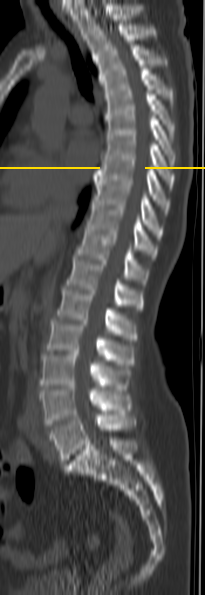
The yellow line on this side view shows where the following axial slice lies.
The line runs through the body of T8.
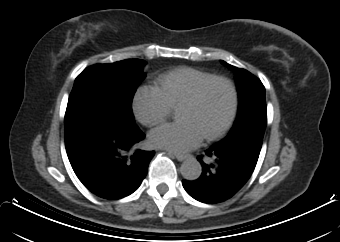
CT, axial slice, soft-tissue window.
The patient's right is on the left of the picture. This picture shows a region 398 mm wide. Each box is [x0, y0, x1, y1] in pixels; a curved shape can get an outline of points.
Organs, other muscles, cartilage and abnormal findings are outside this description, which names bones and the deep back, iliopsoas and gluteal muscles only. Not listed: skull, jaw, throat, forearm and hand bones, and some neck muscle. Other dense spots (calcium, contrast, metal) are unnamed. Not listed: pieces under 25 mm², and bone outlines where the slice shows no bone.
[{"structure": "part of T7", "location": "[155, 200, 166, 211]"}, {"structure": "T8 vertebra", "location": "[148, 155, 177, 198]"}, {"structure": "left 5th rib", "location": "[259, 73, 269, 89]"}, {"structure": "left 6th rib", "location": "[267, 104, 272, 124]"}, {"structure": "left 7th rib", "location": "[249, 145, 265, 184]"}, {"structure": "left 8th rib", "location": "outline 177,182 180,183 189,196 209,206 201,207 185,201 177,188"}, {"structure": "right 5th rib", "location": "[71, 62, 85, 78]"}, {"structure": "right 6th rib", "location": "[60, 94, 66, 118]"}, {"structure": "right 7th rib", "location": "outline 62,145 74,175 98,203 87,198 70,177 62,157"}, {"structure": "right 8th rib", "location": "[118, 180, 147, 202]"}, {"structure": "sternum", "location": "[156, 46, 189, 57]"}, {"structure": "left scapula", "location": "[260, 167, 278, 182]"}, {"structure": "right scapula", "location": "[49, 167, 63, 181]"}, {"structure": "left deep back muscles", "location": "[165, 201, 198, 218]"}, {"structure": "right deep back muscles", "location": "[122, 199, 156, 215]"}]